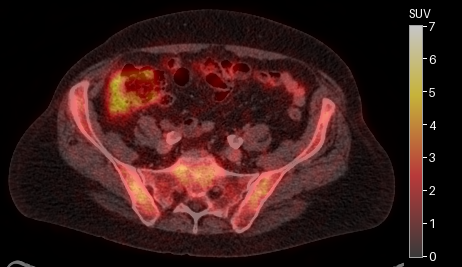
PET/CT with FDG, axial view; PET fused with CT.
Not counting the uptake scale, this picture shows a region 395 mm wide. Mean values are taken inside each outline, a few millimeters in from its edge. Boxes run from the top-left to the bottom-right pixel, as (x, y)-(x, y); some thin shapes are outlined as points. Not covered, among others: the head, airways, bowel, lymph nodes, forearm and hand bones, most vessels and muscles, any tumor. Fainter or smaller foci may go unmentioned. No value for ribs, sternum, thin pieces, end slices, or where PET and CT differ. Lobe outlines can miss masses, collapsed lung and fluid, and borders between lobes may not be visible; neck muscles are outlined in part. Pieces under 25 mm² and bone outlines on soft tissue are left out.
Pelvis.
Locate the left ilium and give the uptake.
Outline (325, 97) (332, 100) (335, 107) (327, 120) (323, 144) (282, 174) (249, 227) (236, 232) (231, 217) (247, 196) (254, 176) (282, 167) (311, 143) (319, 127); SUVmean 2.6.
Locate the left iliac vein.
At (225, 148)-(242, 161).
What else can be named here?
Left gluteus maximus: (254, 200)-(307, 232); SUVmean 0.6
Right iliacus: outline (93, 113) (106, 133) (115, 134) (135, 151) (132, 161) (120, 158) (103, 143) (91, 123); SUVmean 0.8
Left deep back muscles: (200, 217)-(226, 233); SUVmean 0.7
Right ilium: outline (82, 80) (89, 82) (87, 109) (96, 136) (113, 156) (138, 170) (136, 173) (141, 183) (152, 197) (159, 214) (152, 226) (143, 223) (133, 209) (119, 171) (77, 126) (68, 97) (71, 88); SUVmean 2.7
Left iliacus: outline (314, 110) (318, 111) (319, 118) (310, 143) (278, 166) (263, 166) (260, 163) (262, 157) (272, 153) (285, 140) (299, 136); SUVmean 0.9
Right gluteus maximus: (86, 190)-(132, 218); SUVmean 0.4
Right iliac vein: (156, 140)-(170, 153)
Left psoas: (243, 125)-(270, 150); SUVmean 0.9
Right iliac artery: (167, 130)-(181, 143)
Right gluteus medius: outline (60, 120) (65, 120) (76, 135) (112, 168) (127, 193) (125, 198) (66, 163) (57, 147); SUVmean 0.7
Left iliac artery: (228, 134)-(242, 147)
Sacrum: (139, 156)-(253, 227); SUVmean 2.5
Right deep back muscles: (160, 213)-(190, 232); SUVmean 0.8
Left gluteus medius: outline (337, 127) (344, 128) (349, 139) (343, 172) (286, 201) (268, 204) (268, 199) (288, 174) (315, 162) (331, 149); SUVmean 0.7
Right psoas: (136, 117)-(161, 146); SUVmean 0.9
There is increased uptake outside the named organs at (111, 77)-(126, 109) (peak SUV 5.1 in this picture).